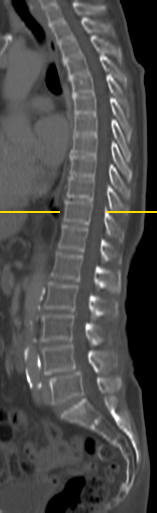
Sagittal CT along the spine; the yellow line, broken over the vertebra, marks the level of the next picture.
The line runs through the body of T11.
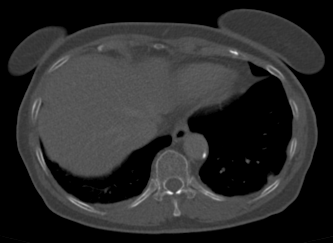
Axial CT, bone window.
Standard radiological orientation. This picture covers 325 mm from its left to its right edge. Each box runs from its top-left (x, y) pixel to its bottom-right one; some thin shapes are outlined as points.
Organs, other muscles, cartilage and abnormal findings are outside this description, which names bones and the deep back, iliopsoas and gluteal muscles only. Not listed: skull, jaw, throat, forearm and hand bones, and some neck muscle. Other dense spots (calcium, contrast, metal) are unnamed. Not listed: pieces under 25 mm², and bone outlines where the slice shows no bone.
[{"structure": "part of T10", "location": "(171, 198) to (180, 216)"}, {"structure": "T11", "location": "(153, 151) to (195, 200)"}, {"structure": "left rib 6", "location": "(230, 51) to (244, 57)"}, {"structure": "left rib 7", "location": "(267, 66) to (284, 80)"}, {"structure": "left rib 8", "location": "(290, 100) to (297, 117)"}, {"structure": "left rib 9", "location": "(290, 140) to (295, 159)"}, {"structure": "left rib 10", "location": "(248, 180) to (278, 202)"}, {"structure": "left rib 11", "location": "(190, 177) to (223, 199)"}, {"structure": "right rib 7", "location": "(48, 57) to (67, 71)"}, {"structure": "right rib 8", "location": "(31, 98) to (40, 120)"}, {"structure": "right rib 9", "location": "(36, 148) to (47, 174)"}, {"structure": "right rib 10", "location": "(68, 197) to (106, 214)"}, {"structure": "right rib 11", "location": "(130, 179) to (156, 206)"}, {"structure": "left paraspinal muscles", "location": "(181, 197) to (230, 217)"}, {"structure": "right paraspinal muscles", "location": "(125, 200) to (172, 220)"}]